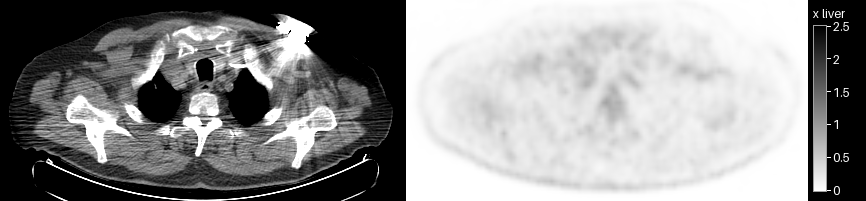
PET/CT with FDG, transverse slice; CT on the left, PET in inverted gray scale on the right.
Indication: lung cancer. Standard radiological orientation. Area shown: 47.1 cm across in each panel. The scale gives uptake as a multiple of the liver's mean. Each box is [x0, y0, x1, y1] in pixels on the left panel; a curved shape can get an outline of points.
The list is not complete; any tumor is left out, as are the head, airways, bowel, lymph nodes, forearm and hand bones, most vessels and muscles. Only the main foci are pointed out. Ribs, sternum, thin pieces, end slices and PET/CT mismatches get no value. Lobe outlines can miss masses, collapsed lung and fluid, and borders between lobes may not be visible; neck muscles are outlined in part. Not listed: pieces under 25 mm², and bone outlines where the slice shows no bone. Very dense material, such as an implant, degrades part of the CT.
Level of the thoracic inlet.
[{"structure": "left upper lobe", "location": "[229, 71, 267, 124]", "uptake": "mean uptake 0.2 times the liver's"}, {"structure": "right upper lobe", "location": "[139, 74, 180, 121]", "uptake": "mean uptake 0.3 times the liver's"}, {"structure": "left thyroid lobe", "location": "[212, 57, 224, 71]"}, {"structure": "right thyroid lobe", "location": "[186, 54, 200, 74]"}, {"structure": "left deep back muscles", "location": "[206, 131, 232, 156]", "uptake": "mean uptake 0.3 times the liver's"}, {"structure": "right deep back muscles", "location": "[169, 130, 196, 154]", "uptake": "mean uptake 0.3 times the liver's"}, {"structure": "left clavicle", "location": "[216, 39, 233, 57]"}, {"structure": "right clavicle", "location": "[176, 39, 195, 57]"}, {"structure": "left scapula", "location": "outline 318,105 333,112 335,125 314,134 312,146 296,167 293,165 297,151 295,140 288,136 272,139 287,129 285,118 288,121 306,116", "uptake": "mean uptake 0.3 times the liver's"}, {"structure": "right scapula", "location": "[66, 97, 126, 161]", "uptake": "mean uptake 0.4 times the liver's"}, {"structure": "sternum", "location": "[180, 26, 227, 40]"}, {"structure": "vertebrae (parts of two levels)", "location": "[189, 93, 218, 115] and [187, 118, 199, 123] and outline 185,119 200,127 220,122 220,125 206,135 198,155 195,153 199,142 198,135 192,127 185,124 and [170, 127, 186, 136] and [224, 129, 232, 138]", "uptake": "mean uptake 0.7 times the liver's"}, {"structure": "right ribs", "location": "[134, 49, 163, 85] and [126, 105, 142, 122] and [161, 126, 168, 134]"}, {"structure": "left ribs", "location": "outline 247,49 252,51 251,64 270,80 271,87 269,89 259,84 250,71 245,59 and [263, 109, 280, 124]"}]